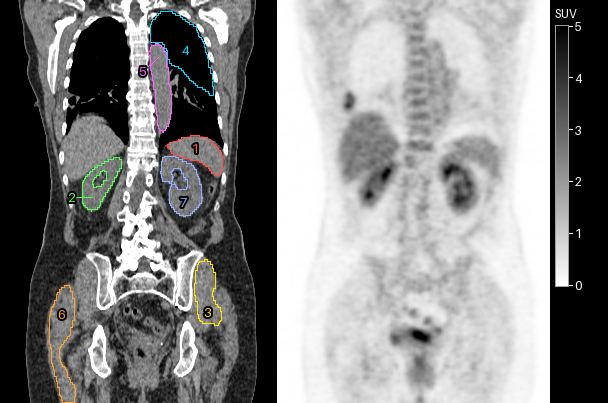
PET/CT with FDG, coronal slice; CT on the left, PET in inverted gray scale on the right.
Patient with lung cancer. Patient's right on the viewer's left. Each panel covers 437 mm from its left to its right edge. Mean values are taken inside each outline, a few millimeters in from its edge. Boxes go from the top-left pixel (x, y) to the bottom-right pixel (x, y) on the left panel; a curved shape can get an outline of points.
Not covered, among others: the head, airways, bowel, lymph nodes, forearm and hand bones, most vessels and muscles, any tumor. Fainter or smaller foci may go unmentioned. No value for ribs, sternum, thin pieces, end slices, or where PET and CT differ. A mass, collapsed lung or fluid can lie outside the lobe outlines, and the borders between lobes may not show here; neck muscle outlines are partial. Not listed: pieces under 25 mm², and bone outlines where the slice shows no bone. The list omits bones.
The plane lies in the back part of the trunk.
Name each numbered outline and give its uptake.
1: spleen, SUVmean 2.0
2: right kidney, SUVmean 2.9
3: left gluteus medius, SUVmean 0.8
4: left upper lobe, SUVmean 0.6
5: aorta, SUVmean 1.8
6: right gluteus maximus, SUVmean 0.7
7: left kidney, SUVmean 2.8
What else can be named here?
Liver: (63, 116) to (123, 181); SUVmean 2.5
Left lower lobe: (159, 64) to (222, 147); SUVmean 0.8
Right lower lobe: (66, 66) to (129, 143); SUVmean 0.8
Right upper lobe: (68, 17) to (128, 87); SUVmean 0.5
Left deep back muscles: (155, 217) to (168, 243)
Left gluteus maximus: outline (222, 292) (226, 294) (233, 311) (236, 348) (227, 371) (224, 393) (218, 402) (213, 402) (209, 398) (209, 390) (214, 385) (227, 355) (222, 344) (224, 336) (221, 310); SUVmean 0.8
Right gluteus medius: (73, 259) to (96, 308); SUVmean 0.7
Right psoas: (108, 180) to (121, 220); SUVmean 0.8
On PET there is increased uptake at (167, 165) to (180, 175), (178, 195) to (186, 201) and (190, 182) to (191, 185), in or next to the left kidney (brightest of these: peak above SUV 5, the top of the scale). On PET there is increased uptake at (89, 191) to (94, 198) and (104, 169) to (113, 179), in or next to the right kidney (highest among them: peak above SUV 5, the top of the scale).
There is a focus of increased uptake in the chest, right of the midline, next to a right rib and the right lower lobe (peak SUV 4.0 in this picture), at (68, 103) to (73, 106).
There is increased uptake at (134, 330) to (150, 340) (peak above SUV 5, the top of the scale).